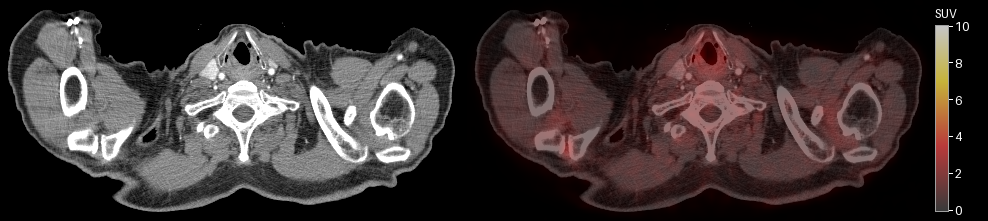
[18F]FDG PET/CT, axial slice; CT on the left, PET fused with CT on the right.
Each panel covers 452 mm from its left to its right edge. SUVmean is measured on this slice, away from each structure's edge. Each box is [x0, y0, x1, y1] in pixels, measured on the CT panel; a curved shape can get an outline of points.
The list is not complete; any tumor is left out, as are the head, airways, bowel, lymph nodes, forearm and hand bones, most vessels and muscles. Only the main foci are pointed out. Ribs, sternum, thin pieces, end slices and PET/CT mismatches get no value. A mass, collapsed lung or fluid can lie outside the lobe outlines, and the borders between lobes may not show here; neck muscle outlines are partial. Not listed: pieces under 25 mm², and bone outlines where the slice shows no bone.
Lower neck and top of the chest.
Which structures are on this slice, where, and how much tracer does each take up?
On this slice:
Left paraspinal muscles: [252, 129, 275, 157]
Right paraspinal muscles: [207, 130, 235, 157]
Left clavicle: outline 311,84 323,94 336,122 365,148 361,160 344,157 328,139 310,98
Right clavicle: [100, 118, 136, 160]
Left humerus: [370, 83, 414, 142]
Right humerus: [60, 67, 86, 118]
Left scapula: [377, 143, 409, 163] and [342, 106, 355, 131]
Right scapula: [67, 126, 99, 153]
Vertebrae (parts of three levels): [229, 81, 255, 92] and outline 229,95 257,95 266,106 283,109 280,114 264,118 251,130 245,160 240,158 241,143 235,130 212,114 224,105 and [204, 126, 217, 137]
Right ribs: [186, 95, 220, 114] and [195, 121, 206, 131]
Left rib: [264, 94, 297, 109]